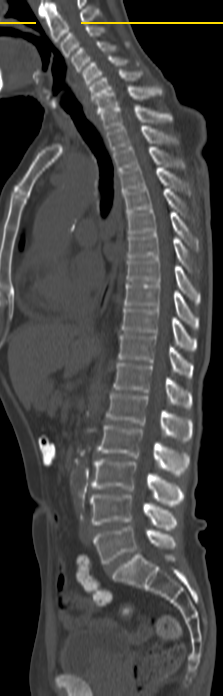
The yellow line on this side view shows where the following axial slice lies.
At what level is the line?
The slice is at C2.
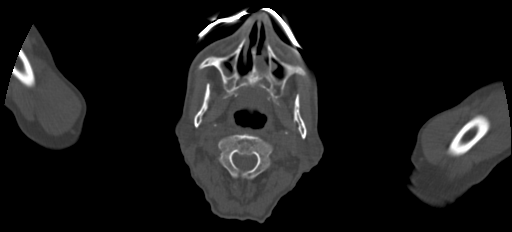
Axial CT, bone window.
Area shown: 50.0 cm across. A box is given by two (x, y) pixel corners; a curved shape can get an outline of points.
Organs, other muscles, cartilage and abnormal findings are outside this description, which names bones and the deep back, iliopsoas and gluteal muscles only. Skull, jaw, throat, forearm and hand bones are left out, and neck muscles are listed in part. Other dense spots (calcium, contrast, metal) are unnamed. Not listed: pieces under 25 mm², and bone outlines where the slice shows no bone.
On this slice:
C2 vertebra: (218, 134)-(271, 180)
Left humerus: (447, 115)-(491, 156)
Right humerus: (13, 52)-(35, 88)